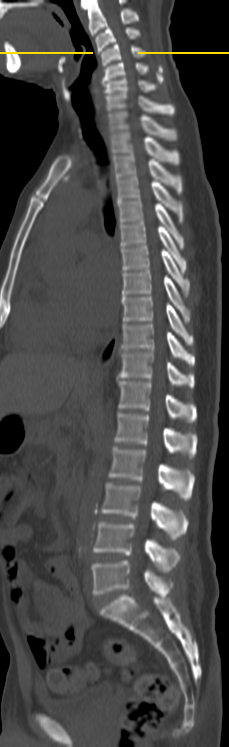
Sagittal CT along the spine; the yellow line, broken over the vertebra, marks the level of the next picture.
Level: C4.
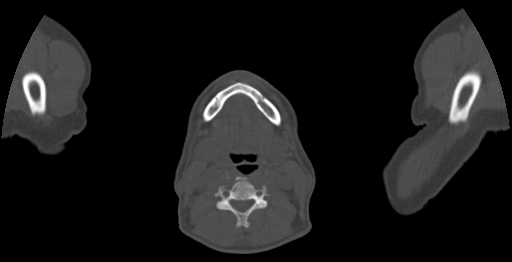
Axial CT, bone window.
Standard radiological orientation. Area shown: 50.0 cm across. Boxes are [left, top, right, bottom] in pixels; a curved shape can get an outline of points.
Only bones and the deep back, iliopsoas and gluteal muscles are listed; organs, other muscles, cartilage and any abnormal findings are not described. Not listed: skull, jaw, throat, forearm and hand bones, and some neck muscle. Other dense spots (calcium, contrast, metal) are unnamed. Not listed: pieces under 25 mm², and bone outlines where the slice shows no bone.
| Structure | Location |
|---|---|
| C4 vertebra | [215, 182, 267, 227] |
| left humerus | [448, 67, 481, 125] |
| right humerus | [22, 70, 46, 116] |